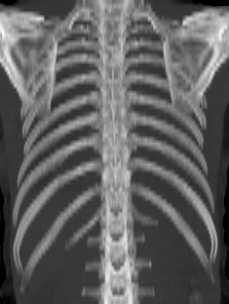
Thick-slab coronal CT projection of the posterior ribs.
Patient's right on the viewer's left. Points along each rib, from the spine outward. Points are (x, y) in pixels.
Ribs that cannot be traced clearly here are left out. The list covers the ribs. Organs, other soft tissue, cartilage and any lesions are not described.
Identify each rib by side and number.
Right rib 1: (85, 7)
Right rib 2: (84, 17)
Right rib 3: (83, 28)
Right rib 4: (83, 45) (62, 49)
Right rib 5: (83, 57) (62, 63)
Right rib 6: (83, 78) (62, 86)
Right rib 7: (83, 100) (63, 109) (42, 125)
Right rib 8: (84, 119) (64, 130) (43, 144)
Right rib 9: (85, 143) (64, 150) (44, 167)
Right rib 10: (86, 165) (65, 176) (45, 195)
Right rib 11: (87, 195) (66, 214) (46, 241)
Right rib 12: (87, 225) (67, 245)
Left rib 1: (144, 8)
Left rib 2: (142, 18)
Left rib 3: (141, 28)
Left rib 4: (141, 45) (161, 46)
Left rib 5: (141, 57) (162, 62)
Left rib 6: (142, 76) (163, 83)
Left rib 7: (142, 97) (163, 105) (184, 121)
Left rib 8: (142, 118) (164, 126) (185, 140)
Left rib 9: (143, 139) (164, 147) (186, 162)
Left rib 10: (144, 164) (165, 172) (187, 191)
Left rib 11: (145, 192) (166, 208) (188, 234)
Left rib 12: (146, 218)